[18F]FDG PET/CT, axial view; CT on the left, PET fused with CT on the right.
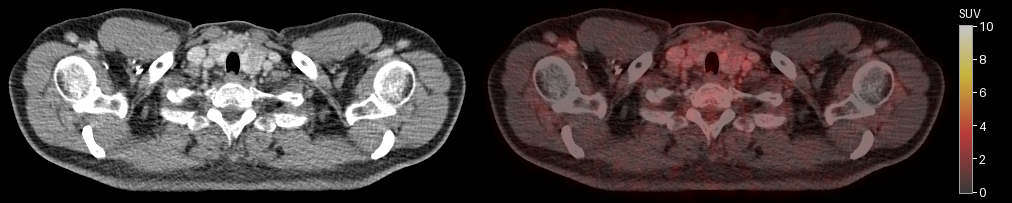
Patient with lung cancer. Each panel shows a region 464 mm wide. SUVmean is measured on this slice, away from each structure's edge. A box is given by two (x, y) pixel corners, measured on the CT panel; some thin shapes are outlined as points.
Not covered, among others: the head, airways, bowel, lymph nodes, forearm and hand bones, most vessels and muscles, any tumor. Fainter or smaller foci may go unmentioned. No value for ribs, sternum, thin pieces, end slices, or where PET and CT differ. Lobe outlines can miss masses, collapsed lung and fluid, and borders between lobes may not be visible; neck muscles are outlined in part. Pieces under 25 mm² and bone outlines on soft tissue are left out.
Level of the thoracic inlet.
Left lobe of the thyroid, (239, 36)-(265, 73), mean SUV 1.8. Right lobe of the thyroid (208, 36)-(238, 65): mean SUV 1.5. The left paraspinal muscles are at (239, 128)-(270, 156), mean SUV 0.8. Right paraspinal muscles, (194, 126)-(224, 154), mean SUV 0.7. Left clavicle (293, 52)-(318, 80): mean SUV 0.6. Right clavicle, (148, 53)-(171, 83), mean SUV 0.6. The left humerus is at (373, 60)-(415, 110), mean SUV 0.4. Right humerus (54, 55)-(98, 105): mean SUV 0.3. Left scapula (345, 93)-(395, 123) and (372, 131)-(395, 158): mean SUV 0.6. The right scapula is at (73, 88)-(127, 116) and (82, 126)-(103, 156), mean SUV 0.6. Vertebrae (parts of two levels), (213, 84)-(250, 107) and outline (210, 109) (221, 114) (222, 119) (230, 125) (238, 121) (245, 112) (255, 112) (255, 116) (242, 126) (230, 144) (222, 126) (208, 116) and (188, 115)-(207, 130) and (256, 117)-(275, 131), mean SUV 1.5. Right ribs: (168, 89)-(193, 102) and (162, 111)-(192, 122). The left ribs are at (253, 90)-(271, 97) and (276, 94)-(302, 105) and (276, 115)-(305, 127).